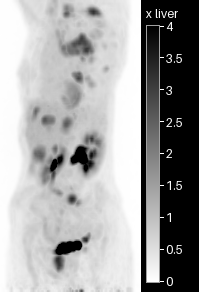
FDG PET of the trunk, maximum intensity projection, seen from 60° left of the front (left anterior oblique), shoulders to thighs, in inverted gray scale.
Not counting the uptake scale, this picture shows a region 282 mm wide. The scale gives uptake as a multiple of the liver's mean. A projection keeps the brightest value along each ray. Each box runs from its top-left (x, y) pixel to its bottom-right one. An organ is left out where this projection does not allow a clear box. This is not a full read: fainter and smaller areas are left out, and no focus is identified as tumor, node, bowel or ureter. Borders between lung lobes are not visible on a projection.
Organs that stand out:
- Heart: (32, 64) to (85, 115); peak uptake 2.0 times the liver's mean
- Liver: (23, 99) to (80, 165); projected value about 1.2 x the liver's mean
- Spleen: (65, 104) to (107, 147); projected value about 1.0 x the liver's mean
- Left kidney: (68, 135) to (105, 180); peak over 4 x liver, where the scale ends
- Right kidney: (35, 145) to (71, 187); peak over 4 x liver, where the scale ends
- Urinary bladder: (49, 239) to (83, 257); peak over 4 x liver, where the scale ends
Focal uptake over the right hip bone, at (67, 194) to (76, 205): peak uptake 3.4 times the liver's mean. There is a focus of increased uptake over the right hip bone (peak uptake 3.3 times the liver's mean), at (52, 255) to (64, 270). There is a focus of increased uptake in the lower neck or upper chest, left of the midline (peak uptake 3.2 times the liver's mean), at (85, 6) to (102, 17). An area of increased uptake lies in the chest, left of the midline, covering (64, 32) to (94, 62); peak uptake 3.1 times the liver's mean. There is a focus of increased uptake in the chest, left of the midline (peak uptake 2.9 times the liver's mean), at (70, 70) to (83, 84). Focal uptake in the lower neck or upper chest, left of the midline, at (62, 4) to (74, 17): peak uptake 2.6 times the liver's mean.
Further increased uptake at (80, 234) to (90, 242) (peak uptake 3.4 times the liver's mean) lies outside the named organs, though on this projection it may overlap them.